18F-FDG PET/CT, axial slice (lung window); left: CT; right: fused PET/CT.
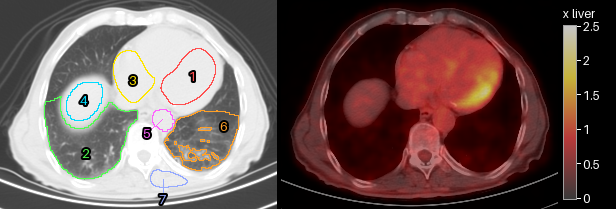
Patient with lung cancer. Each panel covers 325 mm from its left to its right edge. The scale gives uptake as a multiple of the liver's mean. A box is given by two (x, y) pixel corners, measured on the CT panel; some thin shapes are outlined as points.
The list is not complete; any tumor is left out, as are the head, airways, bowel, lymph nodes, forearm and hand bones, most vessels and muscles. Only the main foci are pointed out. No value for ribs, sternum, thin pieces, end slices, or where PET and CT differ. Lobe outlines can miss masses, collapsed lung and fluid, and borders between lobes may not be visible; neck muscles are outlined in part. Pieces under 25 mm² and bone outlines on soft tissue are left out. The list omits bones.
Lower chest and upper abdomen.
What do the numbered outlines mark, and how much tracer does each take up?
1: left ventricle, mean uptake 1.0 times the liver's
2: right lower lobe, mean uptake 0.3 times the liver's
3: right atrium, mean uptake 0.9 times the liver's
4: liver
5: aorta, mean uptake 0.9 times the liver's
6: left lower lobe, mean uptake 0.3 times the liver's
7: left deep back muscles, mean uptake 0.4 times the liver's
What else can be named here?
Right middle lobe: (45, 25)-(146, 100); mean uptake 0.2 times the liver's
Left upper lobe: (202, 61)-(239, 114); mean uptake 0.2 times the liver's
Myocardium: outline (193, 42) (203, 43) (217, 54) (222, 68) (221, 77) (214, 92) (201, 105) (189, 111) (178, 111) (171, 105) (185, 105) (199, 98) (210, 87) (216, 74) (213, 57) (205, 49) (195, 47) (162, 78) (160, 86) (157, 85) (156, 75) (159, 70) (178, 50); peak uptake 2.2 times the liver's mean
Left atrium: (159, 93)-(168, 102)
Right ventricle: (136, 29)-(193, 76); mean uptake 0.8 times the liver's
Inferior vena cava: (116, 94)-(142, 108)
Right deep back muscles: (108, 170)-(142, 187); mean uptake 0.4 times the liver's